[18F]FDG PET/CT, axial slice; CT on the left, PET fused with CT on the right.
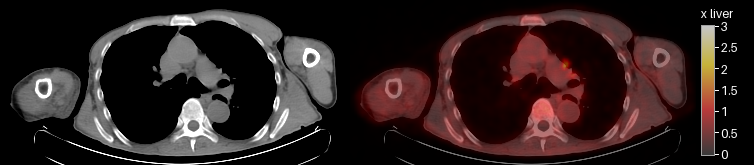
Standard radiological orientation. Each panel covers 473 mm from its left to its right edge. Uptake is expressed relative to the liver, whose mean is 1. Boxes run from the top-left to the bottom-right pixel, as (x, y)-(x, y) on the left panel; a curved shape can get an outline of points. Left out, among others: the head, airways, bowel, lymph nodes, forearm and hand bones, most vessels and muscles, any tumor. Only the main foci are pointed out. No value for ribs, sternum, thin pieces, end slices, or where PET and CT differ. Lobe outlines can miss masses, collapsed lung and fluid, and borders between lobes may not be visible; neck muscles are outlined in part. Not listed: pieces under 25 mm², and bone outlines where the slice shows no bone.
Thoracic level.
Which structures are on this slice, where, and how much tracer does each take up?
[{"structure": "lower lobe of the left lung", "location": "(213, 84)-(274, 138) and (215, 95)-(225, 101)", "uptake": "about 0.2 x liver"}, {"structure": "lower lobe of the right lung", "location": "(105, 85)-(199, 142)", "uptake": "about 0.2 x liver"}, {"structure": "upper lobe of the left lung", "location": "(180, 22)-(274, 88)", "uptake": "about 0.1 x liver"}, {"structure": "upper lobe of the right lung", "location": "(100, 26)-(176, 97)", "uptake": "about 0.1 x liver"}, {"structure": "aorta", "location": "(169, 37)-(197, 62) and (206, 100)-(230, 123)", "uptake": "about 0.6 x liver"}, {"structure": "pulmonary artery", "location": "(197, 59)-(217, 85) and (222, 87)-(232, 95)", "uptake": "about 0.7 x liver"}, {"structure": "left paraspinal muscles", "location": "(196, 137)-(218, 150)", "uptake": "about 0.5 x liver"}, {"structure": "right paraspinal muscles", "location": "(165, 138)-(189, 152)", "uptake": "about 0.4 x liver"}, {"structure": "left humerus", "location": "(303, 48)-(319, 66)"}, {"structure": "right humerus", "location": "(35, 78)-(51, 98)", "uptake": "about 0.5 x liver"}, {"structure": "left scapula", "location": "outline (285, 109) (288, 110) (287, 116) (282, 125) (271, 137) (270, 134) (275, 128)"}, {"structure": "right scapula", "location": "(95, 118)-(113, 141)"}, {"structure": "sternum", "location": "(171, 17)-(195, 25)"}, {"structure": "vertebrae (parts of two levels)", "location": "outline (189, 99) (194, 99) (199, 103) (203, 114) (201, 123) (216, 136) (216, 141) (203, 134) (183, 135) (175, 140) (171, 139) (184, 125) (181, 112) (184, 103) and (191, 139)-(194, 148)", "uptake": "about 1.1 x liver"}, {"structure": "right ribs", "location": "(127, 27)-(132, 32) and (101, 44)-(109, 56) and (96, 69)-(101, 79) and (98, 89)-(102, 100) and (104, 108)-(110, 119) and (178, 118)-(181, 126) and (115, 129)-(128, 144)"}, {"structure": "left ribs", "location": "(233, 21)-(237, 25) and (253, 35)-(263, 45) and (268, 54)-(275, 63) and (275, 73)-(279, 84) and (273, 97)-(278, 110) and (205, 119)-(211, 129) and (253, 126)-(267, 140)"}]